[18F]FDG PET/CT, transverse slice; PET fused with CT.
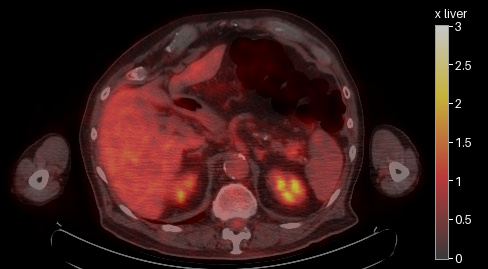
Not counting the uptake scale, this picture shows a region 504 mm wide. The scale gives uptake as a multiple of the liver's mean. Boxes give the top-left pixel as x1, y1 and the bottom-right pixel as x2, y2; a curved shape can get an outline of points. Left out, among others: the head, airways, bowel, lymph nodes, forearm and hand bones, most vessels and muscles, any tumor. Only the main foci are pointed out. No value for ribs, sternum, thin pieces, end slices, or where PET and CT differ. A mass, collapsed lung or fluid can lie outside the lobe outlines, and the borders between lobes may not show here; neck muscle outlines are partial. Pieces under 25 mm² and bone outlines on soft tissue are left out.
Abdominal level.
Structures:
Left adrenal gland: x1=253 y1=147 x2=266 y2=159
Right adrenal gland: x1=187 y1=147 x2=202 y2=155
Left kidney: x1=267 y1=169 x2=304 y2=204; mean uptake 1.6 times the liver's
Right kidney: x1=168 y1=172 x2=195 y2=199; mean uptake 1.3 times the liver's
Liver: x1=98 y1=50 x2=222 y2=218; mean uptake on this slice 1.0 times the whole liver's mean
Right lower lobe: x1=189 y1=216 x2=199 y2=222
Pancreas: x1=282 y1=140 x2=300 y2=159
Spleen: x1=305 y1=129 x2=343 y2=199; mean uptake 0.6 times the liver's
Stomach: x1=176 y1=95 x2=222 y2=130; mean uptake 0.5 times the liver's
Aorta: x1=223 y1=152 x2=248 y2=177; mean uptake 0.7 times the liver's
Inferior vena cava: x1=185 y1=141 x2=206 y2=148
Portal and splenic vein: x1=157 y1=118 x2=194 y2=136 and x1=273 y1=142 x2=282 y2=150
Left deep back muscles: x1=244 y1=228 x2=293 y2=250; mean uptake 0.3 times the liver's
Right deep back muscles: x1=165 y1=230 x2=229 y2=250; mean uptake 0.3 times the liver's
Left humerus: x1=389 y1=162 x2=408 y2=181; mean uptake 0.1 times the liver's
Right humerus: x1=29 y1=169 x2=48 y2=189; mean uptake 0.1 times the liver's
Vertebrae (parts of two levels): x1=213 y1=184 x2=255 y2=218 and x1=223 y1=229 x2=230 y2=236 and x1=224 y1=233 x2=249 y2=253; mean uptake 0.8 times the liver's
Right ribs: x1=101 y1=88 x2=108 y2=99 and x1=91 y1=128 x2=95 y2=139 and x1=97 y1=167 x2=106 y2=182 and x1=120 y1=206 x2=135 y2=218 and x1=163 y1=225 x2=180 y2=231
Left ribs: x1=344 y1=88 x2=349 y2=97 and x1=348 y1=119 x2=352 y2=127 and x1=350 y1=146 x2=355 y2=160 and x1=327 y1=190 x2=339 y2=205 and x1=282 y1=222 x2=300 y2=228
On PET there is increased uptake at x1=279 y1=182 x2=283 y2=187, x1=285 y1=193 x2=290 y2=197 and x1=292 y1=183 x2=297 y2=190, in or next to the left kidney (highest among them: peak uptake 2.2 times the liver's mean).